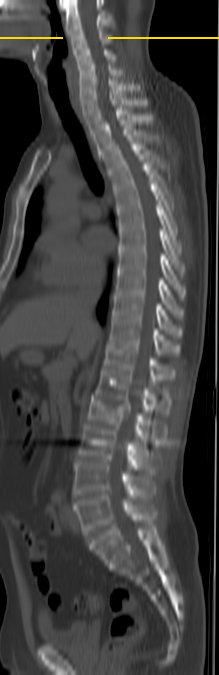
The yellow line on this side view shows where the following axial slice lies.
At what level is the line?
The slice is at C3.
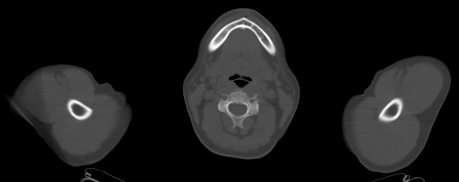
Axial CT, bone window.
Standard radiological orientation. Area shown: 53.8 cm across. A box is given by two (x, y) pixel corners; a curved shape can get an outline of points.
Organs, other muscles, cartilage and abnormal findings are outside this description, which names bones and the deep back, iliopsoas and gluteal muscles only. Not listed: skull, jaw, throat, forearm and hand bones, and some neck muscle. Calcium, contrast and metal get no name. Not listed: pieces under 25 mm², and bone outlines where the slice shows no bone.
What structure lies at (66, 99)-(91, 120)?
Right humerus.
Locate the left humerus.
At (379, 97)-(403, 122).
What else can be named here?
C3 vertebra: (218, 91)-(258, 127)